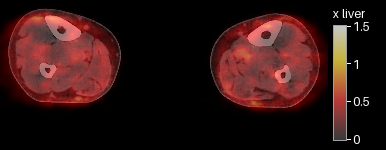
FDG PET/CT, transverse slice; fused image.
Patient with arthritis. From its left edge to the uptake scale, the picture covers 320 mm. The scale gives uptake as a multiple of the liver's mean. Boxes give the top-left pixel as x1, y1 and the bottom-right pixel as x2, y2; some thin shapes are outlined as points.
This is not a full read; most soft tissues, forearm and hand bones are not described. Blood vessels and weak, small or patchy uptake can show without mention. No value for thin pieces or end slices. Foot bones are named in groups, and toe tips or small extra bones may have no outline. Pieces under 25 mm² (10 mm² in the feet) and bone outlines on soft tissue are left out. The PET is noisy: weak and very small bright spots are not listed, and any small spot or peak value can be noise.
Lower legs.
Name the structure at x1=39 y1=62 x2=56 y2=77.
Right fibula.
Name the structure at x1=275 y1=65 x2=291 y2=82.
Left fibula.
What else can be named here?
Right tibia: x1=45 y1=15 x2=81 y2=41; mean uptake 0.4 times the liver's
Left tibia: x1=247 y1=20 x2=282 y2=47; mean uptake 0.3 times the liver's